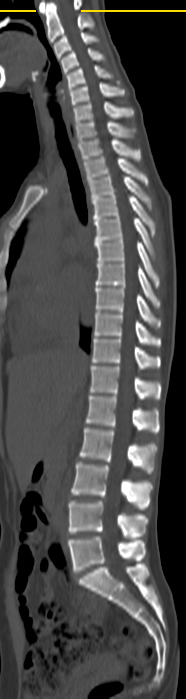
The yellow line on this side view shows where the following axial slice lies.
The slice is at C1, the atlas.
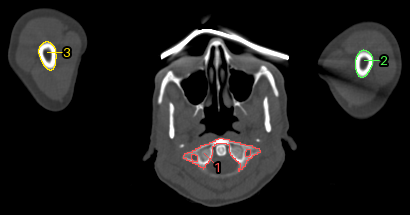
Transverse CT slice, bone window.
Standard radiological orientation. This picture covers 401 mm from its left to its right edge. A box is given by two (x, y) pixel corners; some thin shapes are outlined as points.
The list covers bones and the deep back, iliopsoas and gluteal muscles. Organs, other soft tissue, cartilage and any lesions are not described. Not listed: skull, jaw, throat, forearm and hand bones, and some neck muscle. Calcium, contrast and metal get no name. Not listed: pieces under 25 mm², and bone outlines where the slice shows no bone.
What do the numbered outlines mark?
1: C1 vertebra
2: left humerus
3: right humerus
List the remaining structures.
Part of C2: (217, 144)-(225, 155)